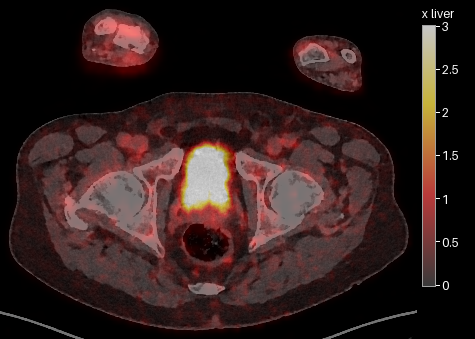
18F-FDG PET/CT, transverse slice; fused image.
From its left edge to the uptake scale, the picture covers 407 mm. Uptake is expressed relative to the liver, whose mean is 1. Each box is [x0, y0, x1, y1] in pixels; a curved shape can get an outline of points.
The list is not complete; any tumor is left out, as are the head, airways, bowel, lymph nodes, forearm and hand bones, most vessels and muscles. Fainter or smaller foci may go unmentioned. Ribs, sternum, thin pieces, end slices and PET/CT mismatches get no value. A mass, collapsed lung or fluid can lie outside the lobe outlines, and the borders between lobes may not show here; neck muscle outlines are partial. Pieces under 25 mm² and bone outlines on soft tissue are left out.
The slice passes through the pelvis.
Urinary bladder [182, 150, 228, 194]: peak above 3 times the liver's mean, the top of the scale. Left femoral artery: [282, 134, 295, 147]. The right femoral artery is at [118, 133, 130, 146]. Left femoral vein at [267, 137, 281, 153]. The right femoral vein is at [130, 136, 147, 152], mean uptake 0.6 times the liver's. Left gluteus maximus [231, 228, 360, 303]: mean uptake 0.2 times the liver's. The right gluteus maximus is at [56, 233, 183, 306], mean uptake 0.2 times the liver's. The left gluteus medius is at [332, 222, 343, 230]. Right gluteus medius at [47, 187, 64, 216]. The left iliopsoas is at [290, 142, 323, 172], mean uptake 0.2 times the liver's. Right iliopsoas, [93, 142, 123, 164], mean uptake 0.2 times the liver's. The left hip bone around the acetabulum is at outline 239,151 253,159 280,165 280,175 271,178 264,187 264,204 270,210 272,205 281,213 300,217 297,226 268,239 250,252 248,245 258,223 258,202 255,185 236,169 235,154, mean uptake 0.5 times the liver's. Right hip bone around the acetabulum, outline 175,147 183,150 180,169 157,187 155,229 163,247 158,253 116,226 116,222 119,217 141,210 147,203 147,185 135,175 133,168 160,159, mean uptake 0.4 times the liver's. The coccyx or lowest sacrum is at [191, 284, 223, 293]. Left femur, [269, 169, 327, 218], mean uptake 0.1 times the liver's. Right femur [62, 170, 144, 231]: mean uptake 0.1 times the liver's.
On PET there is increased uptake at [183, 146, 228, 209], in or next to the urinary bladder (peak above 3 times the liver's mean, the top of the scale).